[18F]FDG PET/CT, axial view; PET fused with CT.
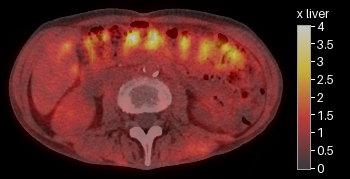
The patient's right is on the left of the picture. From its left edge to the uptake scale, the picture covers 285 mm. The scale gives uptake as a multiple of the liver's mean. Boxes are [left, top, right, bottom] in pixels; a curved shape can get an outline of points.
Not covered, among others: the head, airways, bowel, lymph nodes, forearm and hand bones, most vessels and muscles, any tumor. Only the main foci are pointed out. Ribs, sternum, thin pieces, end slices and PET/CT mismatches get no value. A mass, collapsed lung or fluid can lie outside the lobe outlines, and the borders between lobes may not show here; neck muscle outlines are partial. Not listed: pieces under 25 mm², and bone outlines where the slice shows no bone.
The slice passes through the abdomen.
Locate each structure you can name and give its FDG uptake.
Anatomy and uptake:
Right kidney: [53, 93, 95, 130]; mean uptake 1.2 times the liver's
Liver: [32, 30, 80, 114]; here 1.2 times the whole liver's mean
Aorta: [144, 59, 154, 62]
Left deep back muscles: [155, 130, 211, 164]; mean uptake 1.1 times the liver's
Right deep back muscles: [78, 136, 140, 164]; mean uptake 0.8 times the liver's
Left psoas: [175, 85, 185, 117]
Right psoas: [102, 88, 115, 121]; mean uptake 0.8 times the liver's
Vertebra: [118, 79, 171, 112] and outline 152,127 160,128 161,132 152,139 149,164 146,164 144,147 137,138 130,135 130,130 140,128 146,135
There is also increased uptake at [218, 42, 242, 63], [144, 29, 164, 49], [124, 30, 140, 51], [199, 40, 215, 60] and [179, 36, 189, 54] (highest among them: peak above 4 times the liver's mean, the top of the scale), outside the named organs. Uptake is also increased at [85, 38, 93, 48] (peak uptake 2.6 times the liver's mean).